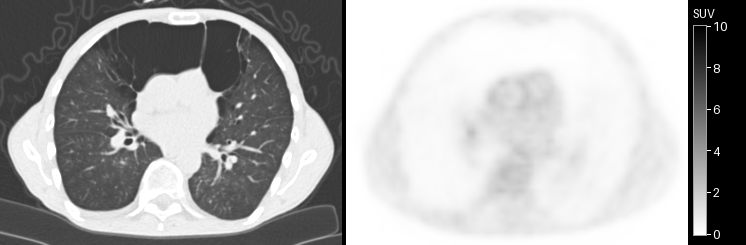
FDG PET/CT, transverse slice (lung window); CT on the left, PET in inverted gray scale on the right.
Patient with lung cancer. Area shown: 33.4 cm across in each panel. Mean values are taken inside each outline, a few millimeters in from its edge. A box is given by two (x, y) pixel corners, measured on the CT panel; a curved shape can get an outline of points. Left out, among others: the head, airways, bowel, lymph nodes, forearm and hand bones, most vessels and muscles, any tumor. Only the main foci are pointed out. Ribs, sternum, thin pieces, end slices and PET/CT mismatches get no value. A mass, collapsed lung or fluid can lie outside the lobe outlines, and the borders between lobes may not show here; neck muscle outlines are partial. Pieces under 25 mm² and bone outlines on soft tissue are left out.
Chest.
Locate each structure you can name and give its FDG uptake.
Outlined structures:
Left lower lobe: (188, 116)-(293, 219); SUVmean about 0.5
Right lower lobe: (54, 131)-(161, 212); SUVmean about 0.3
Right middle lobe: (53, 72)-(135, 134); SUVmean about 0.4
Left upper lobe: (214, 27)-(292, 134) and (204, 24)-(207, 39); SUVmean about 0.3
Right upper lobe: outline (97, 43) (105, 53) (108, 51) (110, 45) (113, 48) (116, 52) (116, 56) (111, 65) (114, 70) (128, 82) (133, 80) (131, 75) (132, 67) (124, 55) (130, 63) (133, 62) (134, 78) (132, 86) (136, 91) (121, 85) (111, 73) (105, 75) (93, 71) (72, 71) (83, 53) and (140, 76)-(150, 88)
Left atrium: (151, 115)-(207, 146); SUVmean about 1.4
Aorta: (145, 75)-(176, 109) and (175, 149)-(199, 172); SUVmean about 1.4
Pulmonary artery: (178, 69)-(207, 103); SUVmean about 1.5
Left deep back muscles: (168, 217)-(204, 231); SUVmean about 1.0
Right deep back muscles: (129, 213)-(156, 229); SUVmean about 0.8
Left scapula: (278, 150)-(315, 193)
Right scapula: (23, 140)-(51, 183)
Sternum: (169, 12)-(198, 23)
Vertebrae (parts of two levels): (141, 161)-(182, 199) and (145, 206)-(180, 219) and (158, 223)-(162, 229); SUVmean about 2.0
Right ribs: (80, 35)-(100, 54) and (52, 81)-(60, 95) and (46, 115)-(53, 129) and (48, 143)-(54, 159) and (54, 169)-(60, 188) and (131, 199)-(145, 214) and (66, 203)-(83, 220)
Left ribs: (271, 49)-(284, 69) and (291, 95)-(297, 109) and (291, 129)-(297, 142) and (283, 152)-(290, 166) and (271, 178)-(279, 196) and (182, 200)-(197, 215) and (243, 207)-(261, 223)